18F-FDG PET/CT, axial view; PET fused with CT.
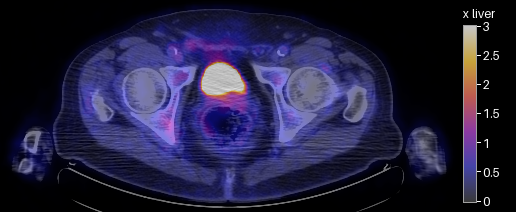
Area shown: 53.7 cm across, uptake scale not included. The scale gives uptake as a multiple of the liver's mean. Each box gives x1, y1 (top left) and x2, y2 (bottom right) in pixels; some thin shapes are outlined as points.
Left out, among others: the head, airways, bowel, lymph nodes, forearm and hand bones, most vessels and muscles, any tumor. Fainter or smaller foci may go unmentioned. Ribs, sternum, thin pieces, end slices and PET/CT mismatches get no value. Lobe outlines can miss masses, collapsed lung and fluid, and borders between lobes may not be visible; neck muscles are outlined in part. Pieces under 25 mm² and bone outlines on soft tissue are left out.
The slice passes through the pelvis.
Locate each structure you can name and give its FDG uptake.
On this slice:
- Urinary bladder: x1=198 y1=63 x2=247 y2=95; peak above 3 times the liver's mean, the top of the scale
- Left external iliac or femoral artery: x1=277 y1=46 x2=287 y2=56
- Right external iliac or femoral artery: x1=167 y1=47 x2=176 y2=56
- Left femoral vein: x1=270 y1=53 x2=278 y2=62
- Right external iliac or femoral vein: x1=174 y1=53 x2=183 y2=62
- Left gluteus maximus: outline 353,126 360,126 362,133 352,146 317,162 253,184 246,181 245,172 249,167 325,132; mean uptake 0.3 times the liver's
- Right gluteus maximus: outline 88,118 116,128 135,131 157,147 209,172 211,178 205,183 184,179 130,154 105,146 89,131 86,123; mean uptake 0.4 times the liver's
- Right gluteus medius: x1=79 y1=76 x2=94 y2=112; mean uptake 0.6 times the liver's
- Right gluteus minimus: x1=101 y1=91 x2=104 y2=97
- Left iliopsoas: x1=287 y1=44 x2=325 y2=65; mean uptake 0.3 times the liver's
- Right iliopsoas: x1=128 y1=42 x2=166 y2=63; mean uptake 0.4 times the liver's
- Left acetabulum, superior pubic ramus and ischium: outline 255,65 289,69 290,74 281,88 283,99 287,104 292,103 312,110 315,114 285,143 279,141 280,120 273,90 258,78; mean uptake 0.6 times the liver's
- Right hip bone around the acetabulum: outline 167,66 195,67 192,80 182,87 178,95 172,124 175,141 173,144 169,144 134,116 135,111 149,111 168,104 171,92 159,74 159,69; mean uptake 0.8 times the liver's
- Coccyx or lowest sacrum: x1=227 y1=173 x2=232 y2=182
- Left femur: x1=287 y1=66 x2=339 y2=113 and x1=344 y1=86 x2=366 y2=121; mean uptake 0.2 times the liver's
- Right femur: x1=121 y1=68 x2=166 y2=114 and x1=93 y1=91 x2=112 y2=120; mean uptake 0.3 times the liver's